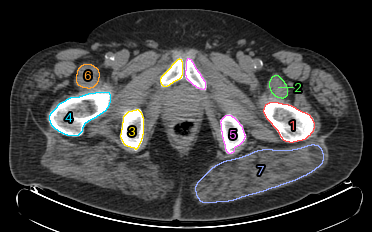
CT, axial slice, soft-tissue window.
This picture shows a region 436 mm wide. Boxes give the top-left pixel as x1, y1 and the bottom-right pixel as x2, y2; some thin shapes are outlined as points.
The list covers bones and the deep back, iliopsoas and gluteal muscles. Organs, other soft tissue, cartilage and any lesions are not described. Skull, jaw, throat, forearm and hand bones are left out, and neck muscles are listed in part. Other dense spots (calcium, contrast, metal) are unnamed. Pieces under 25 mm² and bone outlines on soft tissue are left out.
The slice passes through the pelvis.
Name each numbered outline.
1: left femur
2: left iliopsoas
3: right hip bone
4: right femur
5: left hip bone
6: right iliopsoas
7: left gluteus maximus
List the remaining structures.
Right gluteus maximus: x1=48 y1=140 x2=165 y2=198